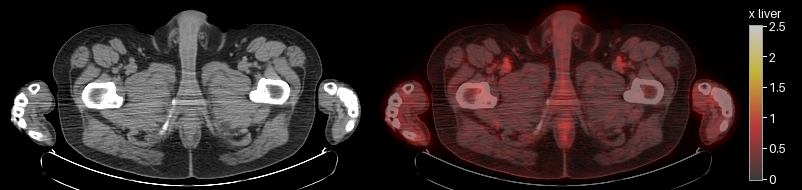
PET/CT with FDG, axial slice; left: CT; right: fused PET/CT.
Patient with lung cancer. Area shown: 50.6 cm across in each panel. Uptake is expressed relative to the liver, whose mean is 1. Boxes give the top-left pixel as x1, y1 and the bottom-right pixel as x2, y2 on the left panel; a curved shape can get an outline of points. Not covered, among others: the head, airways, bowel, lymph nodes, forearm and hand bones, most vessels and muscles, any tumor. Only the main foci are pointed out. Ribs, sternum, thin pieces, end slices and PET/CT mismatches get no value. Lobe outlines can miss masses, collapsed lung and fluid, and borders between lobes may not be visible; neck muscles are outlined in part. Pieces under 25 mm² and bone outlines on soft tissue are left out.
Level of the upper thighs, below the pelvic bones.
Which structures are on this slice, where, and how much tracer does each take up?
[{"structure": "left gluteus maximus", "location": "outline 280,115 286,115 288,118 286,136 283,141 248,161 228,164 222,160 225,154 246,147 273,119", "uptake": "mean uptake 0.2 times the liver's"}, {"structure": "right gluteus maximus", "location": "x1=82 y1=118 x2=161 y2=164", "uptake": "mean uptake 0.3 times the liver's"}, {"structure": "right iliopsoas", "location": "x1=115 y1=79 x2=119 y2=85"}, {"structure": "right inferior pubic (ischiopubic) ramus and ischium", "location": "x1=162 y1=122 x2=167 y2=131"}, {"structure": "right inferior pubic (ischiopubic) ramus", "location": "x1=172 y1=100 x2=175 y2=104"}, {"structure": "left femur", "location": "x1=250 y1=78 x2=290 y2=104", "uptake": "mean uptake 0.3 times the liver's"}, {"structure": "right femur", "location": "x1=81 y1=82 x2=122 y2=109", "uptake": "mean uptake 0.5 times the liver's"}]